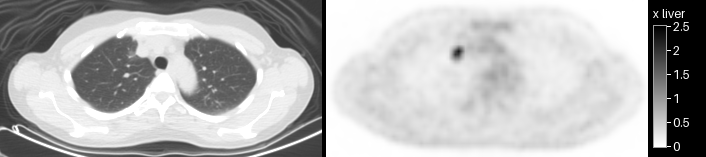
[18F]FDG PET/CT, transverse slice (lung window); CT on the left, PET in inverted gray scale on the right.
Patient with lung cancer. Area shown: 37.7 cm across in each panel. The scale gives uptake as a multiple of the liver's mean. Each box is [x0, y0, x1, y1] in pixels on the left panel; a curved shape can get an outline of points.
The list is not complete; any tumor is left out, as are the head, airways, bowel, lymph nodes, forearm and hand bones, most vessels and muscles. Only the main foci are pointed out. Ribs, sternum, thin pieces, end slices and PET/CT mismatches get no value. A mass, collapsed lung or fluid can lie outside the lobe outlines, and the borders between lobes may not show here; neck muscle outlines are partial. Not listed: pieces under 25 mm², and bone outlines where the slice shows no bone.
Thoracic level.
Left upper lobe [180, 36, 256, 113]: mean uptake 0.2 times the liver's. Right upper lobe, [71, 35, 156, 112], mean uptake 0.2 times the liver's. Aorta at [180, 66, 193, 87]. Left deep back muscles [166, 108, 191, 125]: mean uptake 0.3 times the liver's. Right deep back muscles, [133, 110, 158, 125], mean uptake 0.3 times the liver's. Left scapula at outline 281,90 283,94 274,97 267,111 252,125 252,130 256,134 254,136 246,137 237,131 218,133 221,127 237,128 252,121 267,108 272,92. The right scapula is at outline 48,91 52,93 57,107 81,126 85,128 106,126 107,131 87,130 78,136 71,135 72,122 57,110 49,97 39,95 41,92. Sternum: [139, 22, 187, 35]. Vertebrae (parts of two levels): [151, 73, 174, 91] and [135, 96, 157, 115] and [164, 97, 173, 103] and [151, 100, 174, 119]. The right ribs are at [81, 47, 91, 57] and [65, 71, 70, 82] and [68, 88, 78, 100] and outline 148,88 150,90 148,97 133,111 107,119 95,117 87,112 88,108 106,114 117,113 137,102. Left ribs: [235, 42, 245, 54] and [257, 70, 261, 84] and outline 175,92 179,99 192,109 206,115 220,117 220,119 218,121 211,121 191,114 176,100 174,96 and [238, 96, 252, 112].
A focus of increased uptake lies in the right lung field, in or next to the right upper lobe, at [127, 48, 136, 56]; peak uptake 2.2 times the liver's mean.